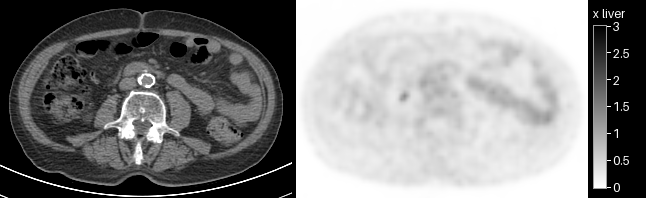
[18F]FDG PET/CT, axial slice; CT on the left, PET in inverted gray scale on the right.
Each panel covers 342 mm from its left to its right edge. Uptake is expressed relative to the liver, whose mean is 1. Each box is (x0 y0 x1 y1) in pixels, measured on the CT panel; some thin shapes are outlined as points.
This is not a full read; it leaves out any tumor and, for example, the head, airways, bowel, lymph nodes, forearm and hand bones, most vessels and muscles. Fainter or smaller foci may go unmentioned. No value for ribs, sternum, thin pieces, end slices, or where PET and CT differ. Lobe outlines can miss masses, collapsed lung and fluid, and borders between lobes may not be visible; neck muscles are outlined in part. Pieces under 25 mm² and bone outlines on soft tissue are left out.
Abdomen.
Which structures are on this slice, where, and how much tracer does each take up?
Aorta at (139 72 155 86). Inferior vena cava: (119 78 135 89). Left deep back muscles, (146 139 189 170), mean uptake 0.3 times the liver's. Right deep back muscles (85 136 132 168): mean uptake 0.4 times the liver's. Left psoas (167 92 188 129): mean uptake 0.3 times the liver's. Right psoas (94 96 117 125): mean uptake 0.4 times the liver's. The vertebrae (parts of two levels) are at (105 92 178 142) and (125 131 134 138) and (147 133 155 140) and (134 144 141 163), mean uptake 0.7 times the liver's.